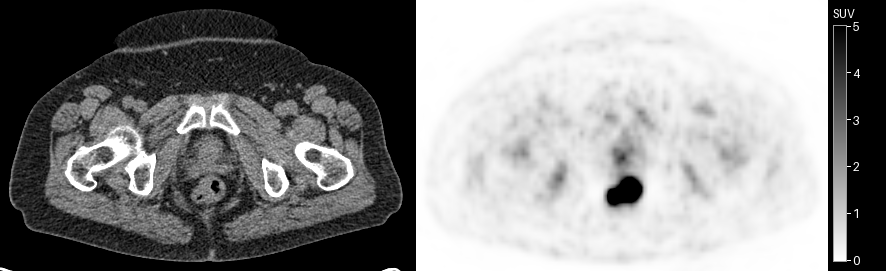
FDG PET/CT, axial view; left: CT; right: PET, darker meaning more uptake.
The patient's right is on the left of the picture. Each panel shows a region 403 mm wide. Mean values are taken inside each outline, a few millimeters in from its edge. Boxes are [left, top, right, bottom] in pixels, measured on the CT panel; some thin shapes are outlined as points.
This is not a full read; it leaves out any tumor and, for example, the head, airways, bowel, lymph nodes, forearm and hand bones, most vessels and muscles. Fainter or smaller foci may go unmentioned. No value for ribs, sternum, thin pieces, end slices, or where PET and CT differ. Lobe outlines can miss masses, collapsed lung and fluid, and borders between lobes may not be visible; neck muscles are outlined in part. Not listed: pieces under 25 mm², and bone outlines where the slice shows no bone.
Pelvic level.
[{"structure": "bladder", "location": "[203, 135, 219, 146]"}, {"structure": "left femoral artery", "location": "[288, 100, 294, 110]"}, {"structure": "right femoral artery", "location": "[123, 96, 133, 107]"}, {"structure": "left femoral vein", "location": "[275, 103, 285, 113]"}, {"structure": "right femoral vein", "location": "[134, 100, 146, 112]"}, {"structure": "left gluteus maximus", "location": "outline 360,179 367,180 371,195 356,209 305,226 240,241 229,235 227,230 235,219 258,208 334,196", "uptake": "mean SUV 0.4"}, {"structure": "right gluteus maximus", "location": "[50, 185, 188, 242]", "uptake": "mean SUV 0.4"}, {"structure": "left iliopsoas muscle", "location": "[295, 116, 323, 139]", "uptake": "mean SUV 0.8"}, {"structure": "right iliopsoas muscle", "location": "[92, 106, 125, 132]", "uptake": "mean SUV 0.9"}, {"structure": "left ischium", "location": "[261, 159, 288, 196]", "uptake": "mean SUV 1.4"}, {"structure": "left pubis", "location": "[211, 102, 239, 135]", "uptake": "mean SUV 1.4"}, {"structure": "right acetabulum and ischium", "location": "[126, 153, 154, 195]", "uptake": "mean SUV 1.7"}, {"structure": "right pubis", "location": "[177, 103, 205, 133]", "uptake": "mean SUV 1.5"}, {"structure": "left femur", "location": "[294, 141, 352, 190]", "uptake": "mean SUV 0.9"}, {"structure": "right femur", "location": "[65, 125, 141, 190]", "uptake": "mean SUV 0.9"}]
There is increased uptake at [191, 176, 225, 205] (peak above the display maximum of SUV 5).